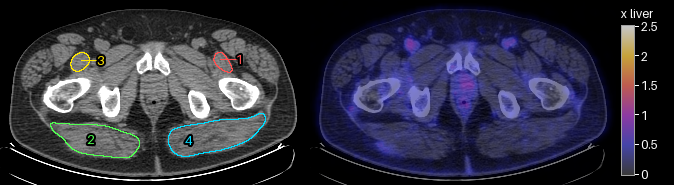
PET/CT with FDG, transverse slice; CT on the left, PET fused with CT on the right.
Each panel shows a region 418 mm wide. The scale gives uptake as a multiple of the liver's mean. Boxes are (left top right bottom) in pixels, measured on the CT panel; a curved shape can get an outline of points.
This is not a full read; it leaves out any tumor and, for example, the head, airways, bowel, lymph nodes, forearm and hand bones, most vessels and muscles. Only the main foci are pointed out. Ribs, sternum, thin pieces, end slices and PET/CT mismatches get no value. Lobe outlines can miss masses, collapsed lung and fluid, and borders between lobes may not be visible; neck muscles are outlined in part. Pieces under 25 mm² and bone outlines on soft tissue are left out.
The slice passes through the pelvis.
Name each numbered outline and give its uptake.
1: left iliopsoas, mean uptake 0.2 times the liver's
2: right gluteus maximus, mean uptake 0.2 times the liver's
3: right iliopsoas, mean uptake 0.2 times the liver's
4: left gluteus maximus, mean uptake 0.2 times the liver's
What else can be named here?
Left femoral artery: (200 39 203 44)
Right femoral artery: (95 40 100 46)
Right femoral vein: (102 43 107 48)
Left ischium: (188 91 208 118); mean uptake 0.4 times the liver's
Left pubic body: (154 53 169 75); mean uptake 0.4 times the liver's
Right ischium: (100 88 119 117); mean uptake 0.4 times the liver's
Right pubic body: (136 53 151 73); mean uptake 0.5 times the liver's
Left femur: (219 77 259 109); mean uptake 0.2 times the liver's
Right femur: (44 77 90 112); mean uptake 0.3 times the liver's